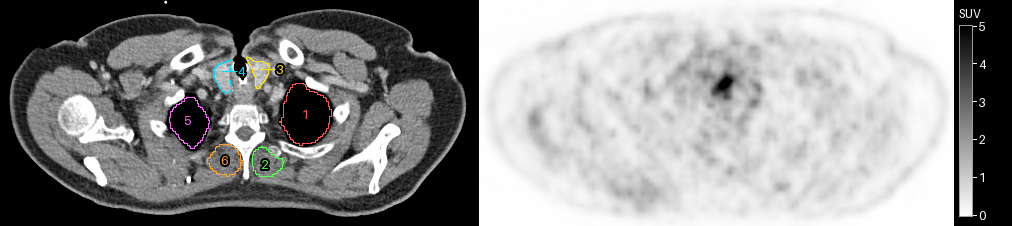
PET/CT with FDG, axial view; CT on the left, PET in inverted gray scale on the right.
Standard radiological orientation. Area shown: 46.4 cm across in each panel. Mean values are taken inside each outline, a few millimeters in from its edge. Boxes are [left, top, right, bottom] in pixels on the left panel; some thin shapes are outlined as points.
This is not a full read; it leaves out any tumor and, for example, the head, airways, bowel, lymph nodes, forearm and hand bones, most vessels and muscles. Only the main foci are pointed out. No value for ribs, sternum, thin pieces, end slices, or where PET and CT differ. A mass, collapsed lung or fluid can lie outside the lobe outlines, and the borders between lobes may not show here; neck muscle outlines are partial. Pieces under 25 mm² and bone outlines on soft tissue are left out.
Lower neck and top of the chest.
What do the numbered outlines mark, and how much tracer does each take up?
1: left upper lobe, SUVmean about 0.5
2: left deep back muscles, SUVmean about 0.9
3: left thyroid lobe, SUVmean about 1.8
4: right thyroid lobe, SUVmean about 1.8
5: right upper lobe, SUVmean about 0.8
6: right deep back muscles, SUVmean about 1.0
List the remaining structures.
Left clavicle: [279, 39, 304, 65]; SUVmean about 0.7
Right clavicle: [170, 45, 204, 70]; SUVmean about 0.9
Right humerus: [58, 95, 98, 138]; SUVmean about 0.6
Left scapula: outline 389,123 398,126 400,132 386,145 386,165 378,180 378,190 370,192 373,165 367,161 348,164; SUVmean about 0.6
Right scapula: [79, 116, 132, 142] and [84, 157, 106, 184]; SUVmean about 0.8
Vertebrae (parts of two levels): [226, 106, 263, 179] and [270, 146, 280, 156]; SUVmean about 1.1
Right ribs: [166, 91, 183, 105] and [152, 121, 166, 136]
Left ribs: [306, 77, 328, 91] and [333, 106, 348, 122] and [280, 143, 332, 157]
A focus of increased uptake lies in the lower neck or upper chest, near the midline, next to the left thyroid lobe, at [236, 75, 253, 91]; peak over SUV 5, where the scale ends.